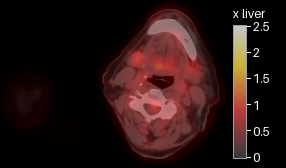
FDG PET/CT, axial slice; fused image.
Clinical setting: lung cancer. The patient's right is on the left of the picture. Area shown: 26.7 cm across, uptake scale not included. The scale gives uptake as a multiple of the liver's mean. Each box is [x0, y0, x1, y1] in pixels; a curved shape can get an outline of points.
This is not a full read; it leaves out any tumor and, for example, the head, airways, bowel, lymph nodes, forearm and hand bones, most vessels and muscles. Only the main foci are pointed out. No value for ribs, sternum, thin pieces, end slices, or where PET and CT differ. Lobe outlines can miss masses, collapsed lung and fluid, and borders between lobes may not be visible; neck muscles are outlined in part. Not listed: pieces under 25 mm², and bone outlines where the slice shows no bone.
Level of the middle cervical spine.
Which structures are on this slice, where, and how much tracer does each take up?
Cervical vertebrae (parts of two levels): [149, 89, 161, 97] and [129, 90, 175, 121]